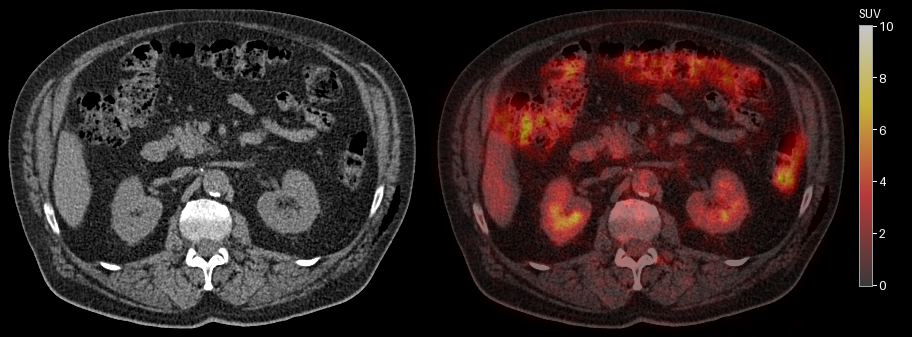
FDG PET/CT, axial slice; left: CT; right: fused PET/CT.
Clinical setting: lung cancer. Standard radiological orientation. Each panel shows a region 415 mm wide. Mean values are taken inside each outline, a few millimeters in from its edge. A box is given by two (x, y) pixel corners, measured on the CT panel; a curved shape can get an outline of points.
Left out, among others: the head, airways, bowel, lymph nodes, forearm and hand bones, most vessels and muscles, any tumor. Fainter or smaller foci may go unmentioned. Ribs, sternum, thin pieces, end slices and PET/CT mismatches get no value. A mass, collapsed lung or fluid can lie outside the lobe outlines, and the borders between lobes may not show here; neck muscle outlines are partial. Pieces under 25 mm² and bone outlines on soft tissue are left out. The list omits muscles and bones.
Abdomen.
The left kidney is at (257, 170)-(319, 232), mean SUV 2.9. The right kidney is at (112, 176)-(162, 242), mean SUV 3.7. The liver is at (52, 131)-(91, 226), mean SUV 2.1. Pancreas (172, 123)-(209, 156): mean SUV 2.0. The aorta is at (203, 170)-(229, 195), mean SUV 2.4. IVC: (172, 167)-(189, 178).
On PET there is increased uptake at (290, 201)-(310, 221), in or next to the left kidney (SUV up to 5.8 here). Increased uptake in or close to the right kidney lies at (120, 202)-(153, 230); SUV up to 6.8 here.
There is also increased uptake at (347, 141)-(371, 187), (259, 57)-(276, 76), (134, 60)-(150, 78) and (289, 61)-(304, 86) (highest among them: SUV up to 7.1 here), outside the named organs. Uptake is also increased at (89, 112)-(118, 145) and (66, 111)-(82, 138) (highest among them: SUV up to 7.3 here).